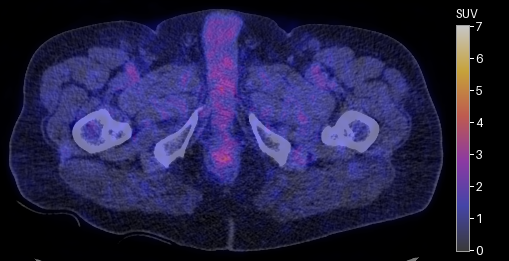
PET/CT with FDG, axial view; fused image.
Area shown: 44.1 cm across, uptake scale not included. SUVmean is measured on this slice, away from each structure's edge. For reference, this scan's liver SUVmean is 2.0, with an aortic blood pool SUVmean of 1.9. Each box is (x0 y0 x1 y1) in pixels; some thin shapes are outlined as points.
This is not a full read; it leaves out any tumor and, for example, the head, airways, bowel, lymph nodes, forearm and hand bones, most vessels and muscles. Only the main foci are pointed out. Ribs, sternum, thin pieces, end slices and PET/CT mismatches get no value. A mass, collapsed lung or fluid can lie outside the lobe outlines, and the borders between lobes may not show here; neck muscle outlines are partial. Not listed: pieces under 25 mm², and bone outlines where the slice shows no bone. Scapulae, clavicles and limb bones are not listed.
The slice passes through the pelvis.
Left gluteus maximus, (259 163 387 218), SUVmean about 0.7. The right gluteus maximus is at (65 162 197 213), SUVmean about 0.8. Left hip bone (249 113 290 164): SUVmean about 0.9. Right hip bone, (154 111 196 166), SUVmean about 1.0.